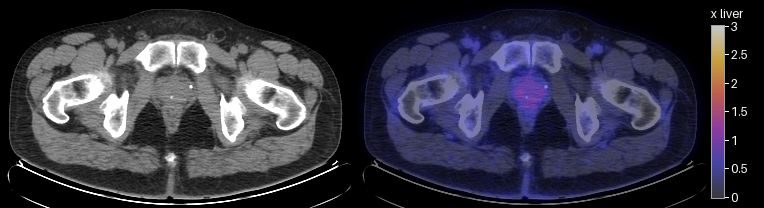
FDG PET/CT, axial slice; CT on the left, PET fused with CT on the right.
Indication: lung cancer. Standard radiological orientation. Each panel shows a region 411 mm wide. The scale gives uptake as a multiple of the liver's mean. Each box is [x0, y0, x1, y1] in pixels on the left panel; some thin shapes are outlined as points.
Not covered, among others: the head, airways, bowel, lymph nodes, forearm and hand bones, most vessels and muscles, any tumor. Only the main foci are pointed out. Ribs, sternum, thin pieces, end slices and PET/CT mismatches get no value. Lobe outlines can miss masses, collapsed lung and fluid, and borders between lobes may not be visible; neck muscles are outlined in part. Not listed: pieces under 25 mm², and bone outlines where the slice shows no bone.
Pelvis.
Anatomy and uptake:
Left femoral artery: [238, 44, 246, 53]
Right femoral artery: [108, 38, 116, 47]
Left femoral vein: [230, 47, 237, 55]
Right femoral vein: [117, 42, 123, 49]
Left gluteus maximus: [189, 127, 311, 176]; about 0.2 x liver
Right gluteus maximus: [36, 122, 155, 172]; about 0.2 x liver
Left iliopsoas muscle: [248, 50, 279, 80]; about 0.2 x liver
Right iliopsoas muscle: [77, 43, 105, 65]; about 0.3 x liver
Left ischium: [220, 96, 243, 141]; about 0.3 x liver
Left pubis: [177, 42, 206, 72]; about 0.3 x liver
Right ischium: [102, 91, 127, 137]; about 0.4 x liver
Right pubis: [136, 41, 174, 71]; about 0.5 x liver
Coccyx or lowest sacrum: [166, 154, 174, 163]
Left femur: [241, 76, 304, 129]; about 0.1 x liver
Right femur: [43, 71, 110, 123]; about 0.2 x liver